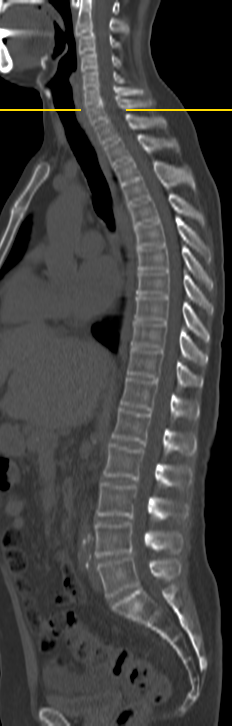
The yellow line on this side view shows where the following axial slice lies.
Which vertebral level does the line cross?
The slice is at C7.
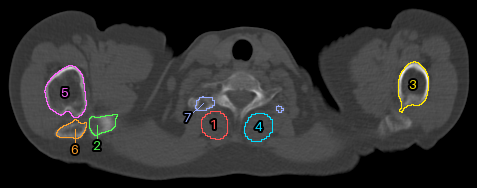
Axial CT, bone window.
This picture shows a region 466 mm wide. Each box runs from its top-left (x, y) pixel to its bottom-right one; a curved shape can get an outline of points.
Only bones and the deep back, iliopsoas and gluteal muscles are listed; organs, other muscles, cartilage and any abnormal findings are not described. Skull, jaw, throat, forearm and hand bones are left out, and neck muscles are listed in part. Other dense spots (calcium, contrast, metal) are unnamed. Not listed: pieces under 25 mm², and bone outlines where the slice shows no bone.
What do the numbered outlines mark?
1: right paraspinal muscles (part)
2: right clavicle
3: left humerus
4: left paraspinal muscles (part)
5: right humerus
6: right scapula
7: T1
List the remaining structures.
C7: outline (236, 73) (254, 77) (264, 91) (280, 88) (269, 101) (248, 110) (240, 121) (229, 107) (213, 99) (213, 94) (221, 92) (221, 82) (215, 88) (202, 85) (221, 82)
Right rib 1: (188, 99) to (195, 105)
Left clavicle: (379, 123) to (384, 130)
Left scapula: (386, 111) to (410, 129)